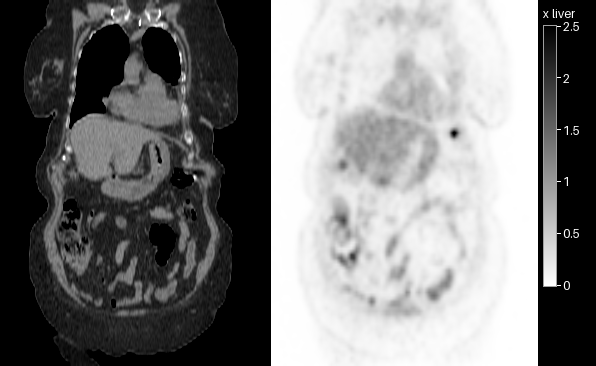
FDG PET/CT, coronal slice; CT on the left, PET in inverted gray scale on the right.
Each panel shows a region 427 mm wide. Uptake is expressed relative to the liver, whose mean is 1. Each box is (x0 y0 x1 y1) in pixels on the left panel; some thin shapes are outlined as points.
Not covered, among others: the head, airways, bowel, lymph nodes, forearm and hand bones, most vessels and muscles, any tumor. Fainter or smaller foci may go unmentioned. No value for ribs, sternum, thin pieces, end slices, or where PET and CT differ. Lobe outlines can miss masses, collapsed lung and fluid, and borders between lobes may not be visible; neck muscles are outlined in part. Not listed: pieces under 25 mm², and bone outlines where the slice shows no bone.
The plane lies in the front part of the trunk.
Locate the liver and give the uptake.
At (70 113 159 180); here 0.9 times the whole liver's mean.
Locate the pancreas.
At (135 163 143 174).
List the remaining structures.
Myocardium: (158 100 177 121)
Pulmonary artery: (145 75 156 80)
Right ventricle: (125 78 167 124); mean uptake 0.7 times the liver's
Right clavicle: (111 6 129 21); mean uptake 0.6 times the liver's
Stomach: outline 158,138 161,141 165,141 168,147 169,168 168,174 158,181 151,193 148,193 147,196 142,196 141,199 135,199 134,202 122,199 121,196 107,196 106,193 103,193 103,181 114,181 115,178 129,181 130,178 144,178 145,175 149,175 149,144 150,141 157,141; mean uptake 0.6 times the liver's
Right lower lobe: (70 116 78 124)
Right ribs: (89 31 93 40) and (78 50 80 58) and (74 69 76 77) and (66 116 69 127)
Left ribs: (172 34 175 40) and (179 53 181 62) and (180 72 185 80) and (181 88 184 93) and (182 103 186 115) and (186 131 192 140)
Left upper lobe: (143 28 179 83); mean uptake 0.2 times the liver's
Left clavicle: (145 9 160 21); mean uptake 0.6 times the liver's
Right atrium: (108 81 130 112); mean uptake 0.7 times the liver's
Aorta: (125 53 141 83); mean uptake 0.8 times the liver's
Right upper lobe: (76 25 127 80); mean uptake 0.2 times the liver's
Right middle lobe: (71 78 116 115); mean uptake 0.2 times the liver's